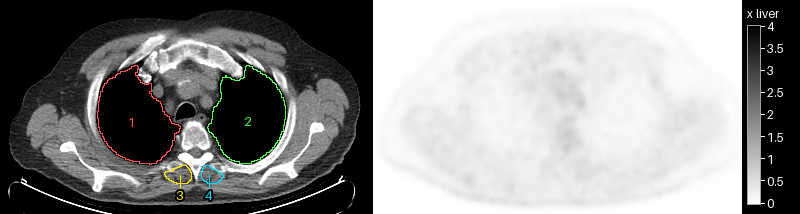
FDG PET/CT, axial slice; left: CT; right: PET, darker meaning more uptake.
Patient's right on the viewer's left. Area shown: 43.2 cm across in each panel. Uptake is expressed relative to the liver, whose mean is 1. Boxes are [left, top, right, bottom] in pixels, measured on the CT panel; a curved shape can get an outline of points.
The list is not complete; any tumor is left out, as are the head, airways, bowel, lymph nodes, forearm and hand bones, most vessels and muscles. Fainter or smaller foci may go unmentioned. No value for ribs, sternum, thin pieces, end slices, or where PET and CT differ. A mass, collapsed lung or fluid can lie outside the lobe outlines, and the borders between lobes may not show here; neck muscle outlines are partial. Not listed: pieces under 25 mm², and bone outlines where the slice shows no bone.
The slice passes through the chest.
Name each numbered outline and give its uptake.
1: right upper lobe, mean uptake 0.2 times the liver's
2: left upper lobe, mean uptake 0.2 times the liver's
3: right deep back muscles, mean uptake 0.4 times the liver's
4: left deep back muscles, mean uptake 0.5 times the liver's
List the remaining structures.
Left scapula: outline 313,123 321,124 322,129 311,135 308,145 294,161 296,175 292,177 283,170 276,170 261,180 270,167 291,160 304,148
Right scapula: outline 69,141 74,144 85,163 95,168 126,173 134,177 134,180 111,174 103,179 96,191 93,189 93,172 73,151 61,150 62,144
Sternum: [162, 40, 211, 70]
Vertebrae (parts of two levels): [182, 123, 209, 149] and outline 184,153 193,159 212,156 200,167 195,176 190,166 178,157 and [168, 162, 177, 169] and [212, 163, 223, 172]; mean uptake 0.7 times the liver's
Right ribs: [119, 57, 136, 70] and [88, 74, 102, 131] and [141, 75, 150, 82]
Left ribs: [240, 55, 264, 71] and [274, 73, 286, 89] and outline 291,106 294,107 292,130 285,146 272,161 251,173 225,168 224,165 253,165 265,158 280,141